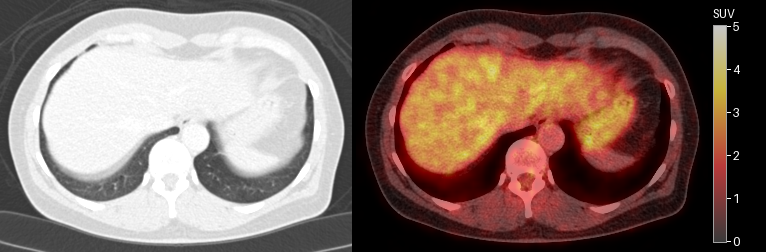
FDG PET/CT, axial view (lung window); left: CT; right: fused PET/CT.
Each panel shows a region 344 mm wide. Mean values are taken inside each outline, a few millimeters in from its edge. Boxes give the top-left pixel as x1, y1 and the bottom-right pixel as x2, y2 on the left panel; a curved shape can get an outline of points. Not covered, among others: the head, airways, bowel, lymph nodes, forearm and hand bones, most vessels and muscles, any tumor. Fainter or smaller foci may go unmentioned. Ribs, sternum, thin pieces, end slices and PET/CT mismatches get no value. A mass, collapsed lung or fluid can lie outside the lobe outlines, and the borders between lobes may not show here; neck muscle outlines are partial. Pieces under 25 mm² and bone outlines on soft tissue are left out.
Lower chest and upper abdomen.
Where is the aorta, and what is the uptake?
At x1=182 y1=123 x2=207 y2=151; SUVmean about 1.6, below the liver.
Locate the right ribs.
At x1=47 y1=63 x2=60 y2=79 and x1=33 y1=106 x2=38 y2=124 and x1=36 y1=152 x2=49 y2=174 and x1=144 y1=174 x2=149 y2=184 and x1=76 y1=199 x2=101 y2=208.
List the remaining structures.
Inferior vena cava: x1=144 y1=114 x2=172 y2=131; SUVmean about 2.1, below the liver
Liver: x1=44 y1=48 x2=254 y2=173; SUVmean about 2.8
Right lower lobe: outline 39,120 47,153 55,164 84,180 98,180 114,174 150,135 175,126 178,131 162,137 152,146 147,155 146,170 134,190 107,201 93,201 71,193 51,173 39,148 and x1=44 y1=58 x2=74 y2=102; SUVmean about 0.6, well below the liver
Spleen: x1=228 y1=148 x2=277 y2=171
Vertebrae (parts of two levels): x1=150 y1=140 x2=189 y2=188 and x1=155 y1=186 x2=186 y2=216
Left ribs: x1=309 y1=80 x2=317 y2=96 and x1=315 y1=120 x2=318 y2=139 and x1=293 y1=165 x2=309 y2=185 and x1=191 y1=171 x2=196 y2=182 and x1=236 y1=203 x2=263 y2=211
Left lower lobe: outline 307,86 312,95 314,114 311,150 297,176 286,187 260,201 233,202 216,196 201,184 193,160 210,141 207,123 212,123 217,132 221,153 241,174 252,177 286,165 304,144 302,131 307,121; SUVmean about 0.4, well below the liver
Stomach: x1=222 y1=92 x2=280 y2=147; SUVmean about 3.0, similar to the liver
Right deep back muscles: x1=105 y1=194 x2=167 y2=227; SUVmean about 1.1
Left deep back muscles: x1=176 y1=192 x2=234 y2=227; SUVmean about 1.0